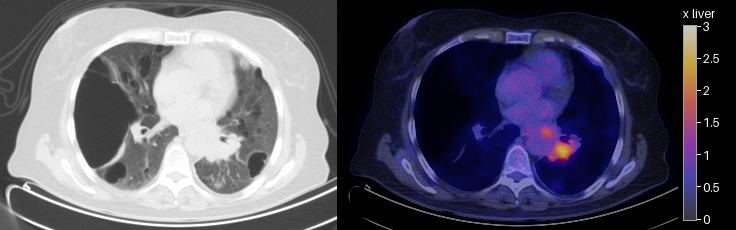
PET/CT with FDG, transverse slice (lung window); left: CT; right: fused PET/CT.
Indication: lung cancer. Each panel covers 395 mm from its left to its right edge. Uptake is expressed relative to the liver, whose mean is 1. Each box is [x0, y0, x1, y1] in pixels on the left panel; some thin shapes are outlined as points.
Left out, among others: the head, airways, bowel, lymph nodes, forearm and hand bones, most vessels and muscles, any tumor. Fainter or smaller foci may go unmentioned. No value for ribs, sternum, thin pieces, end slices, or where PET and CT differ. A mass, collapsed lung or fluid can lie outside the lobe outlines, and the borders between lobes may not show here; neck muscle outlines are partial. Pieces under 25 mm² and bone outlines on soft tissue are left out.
The slice passes through the chest.
The left lower lobe is at [194, 138, 271, 193], mean uptake 0.4 times the liver's. Right lower lobe [93, 114, 178, 189]: mean uptake 0.4 times the liver's. Right middle lobe [99, 42, 160, 119]: mean uptake 0.2 times the liver's. Left upper lobe [217, 53, 278, 151]: mean uptake 0.3 times the liver's. Right upper lobe at [135, 42, 173, 60]. The left atrium is at [166, 97, 212, 126], mean uptake 0.8 times the liver's. Right atrium [154, 69, 169, 98]: mean uptake 0.7 times the liver's. Right ventricle, [185, 49, 220, 81], mean uptake 0.7 times the liver's. Aorta, [169, 69, 196, 93] and [185, 133, 209, 155], mean uptake 0.8 times the liver's. Left deep back muscles [179, 189, 205, 206]: mean uptake 0.4 times the liver's. Right deep back muscles [146, 187, 171, 203]: mean uptake 0.3 times the liver's. The left scapula is at [265, 161, 293, 187]. Right scapula: [61, 159, 94, 193]. Sternum at [164, 32, 190, 43]. Vertebra, [164, 146, 188, 174] and [161, 180, 188, 195], mean uptake 0.7 times the liver's. Right ribs: [95, 37, 120, 55] and [70, 79, 78, 100] and [68, 120, 74, 143] and [78, 156, 94, 181] and [137, 170, 163, 194]. Left ribs at [234, 44, 260, 62] and [275, 91, 282, 116] and [271, 140, 281, 164] and [188, 174, 210, 197] and [240, 179, 262, 198].
Focal uptake in the chest, left of the midline, next to the left lower lobe and the aorta, at [208, 142, 231, 160]: peak uptake 2.6 times the liver's mean. There is a focus of increased uptake in the chest, left of the midline, next to the aorta (peak uptake 1.8 times the liver's mean), at [200, 127, 210, 137].